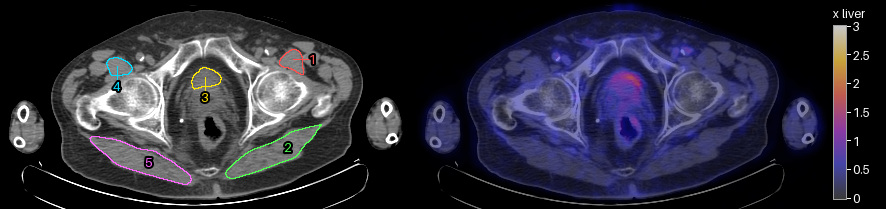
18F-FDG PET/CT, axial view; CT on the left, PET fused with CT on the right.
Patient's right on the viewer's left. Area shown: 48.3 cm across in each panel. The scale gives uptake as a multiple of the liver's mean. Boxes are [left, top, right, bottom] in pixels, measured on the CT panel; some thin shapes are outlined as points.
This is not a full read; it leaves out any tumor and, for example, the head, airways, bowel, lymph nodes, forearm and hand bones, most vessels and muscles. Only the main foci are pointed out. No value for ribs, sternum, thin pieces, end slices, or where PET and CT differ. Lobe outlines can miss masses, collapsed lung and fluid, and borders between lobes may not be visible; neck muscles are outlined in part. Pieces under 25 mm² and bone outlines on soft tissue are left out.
Pelvis.
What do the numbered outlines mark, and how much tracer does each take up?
1: left iliopsoas muscle, about 0.3 x liver
2: left gluteus maximus, about 0.3 x liver
3: bladder, up to 1.7 x liver
4: right iliopsoas muscle, about 0.4 x liver
5: right gluteus maximus, about 0.3 x liver
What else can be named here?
Left femoral artery: [265, 47, 274, 55]
Right femoral artery: [136, 53, 143, 60]
Left femoral vein: [255, 48, 263, 57]
Right femoral vein: [145, 56, 153, 64]
Right gluteus medius: [66, 96, 72, 107]
Left pelvic bone: outline 211,38 220,38 217,42 219,44 228,41 241,56 268,69 254,88 261,101 283,113 278,122 257,130 244,141 242,137 250,119 247,76 234,70 219,52 206,49 206,42; about 0.3 x liver
Right pelvic bone: outline 193,41 199,43 200,52 177,75 166,78 162,84 165,143 148,132 133,128 128,119 145,113 156,100 158,91 145,74 160,68 176,54 181,45; about 0.3 x liver
Coccyx or lowest sacrum: [200, 167, 217, 175]
Left femur: [257, 71, 308, 113] and [316, 96, 329, 114]; about 0.2 x liver
Right femur: [76, 77, 157, 129]; about 0.2 x liver